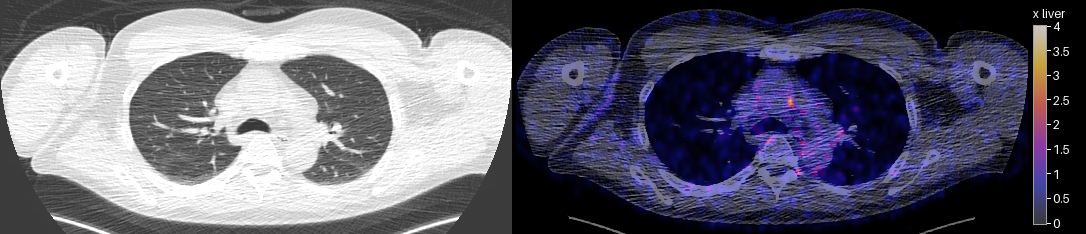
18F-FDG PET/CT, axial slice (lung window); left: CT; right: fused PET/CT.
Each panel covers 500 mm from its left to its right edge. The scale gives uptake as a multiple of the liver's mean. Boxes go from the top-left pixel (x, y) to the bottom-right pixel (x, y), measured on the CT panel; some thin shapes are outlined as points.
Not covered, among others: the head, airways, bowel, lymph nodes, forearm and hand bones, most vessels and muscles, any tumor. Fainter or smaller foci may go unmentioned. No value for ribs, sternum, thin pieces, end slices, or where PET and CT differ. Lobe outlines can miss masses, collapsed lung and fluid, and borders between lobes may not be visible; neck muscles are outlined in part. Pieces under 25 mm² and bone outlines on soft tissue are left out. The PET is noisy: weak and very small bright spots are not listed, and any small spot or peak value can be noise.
Chest.
| Structure | Location | Uptake |
|---|---|---|
| left lower lobe | (302, 152) to (364, 185) | mean uptake 0.4 times the liver's |
| right lower lobe | (159, 160) to (228, 184) | - |
| left upper lobe | (282, 56) to (392, 171) | mean uptake 0.3 times the liver's |
| right upper lobe | (129, 53) to (246, 171) | mean uptake 0.3 times the liver's |
| aorta | (239, 71) to (280, 110) and (285, 135) to (315, 170) | mean uptake 0.8 times the liver's |
| pulmonary artery | outline (288, 97) (296, 101) (302, 113) (317, 127) (320, 134) (317, 139) (310, 138) (309, 134) (301, 131) (291, 110) (284, 106) (283, 100) | - |
| left deep back muscles | (266, 183) to (302, 205) | mean uptake 0.4 times the liver's |
| right deep back muscles | (221, 181) to (256, 205) | mean uptake 0.5 times the liver's |
| left humerus | (456, 61) to (480, 84) | mean uptake 0.2 times the liver's |
| right humerus | (46, 61) to (68, 85) | mean uptake 0.2 times the liver's |
| left scapula | outline (416, 149) (423, 153) (423, 157) (409, 166) (385, 189) (376, 194) (373, 193) (374, 189) (386, 186) (402, 172) (411, 153) | - |
| right scapula | outline (117, 165) (137, 182) (145, 194) (154, 198) (155, 202) (149, 203) (132, 184) (123, 182) (114, 173) (114, 167) | - |
| sternum | (246, 43) to (282, 59) | - |
| vertebrae (parts of two levels) | (243, 135) to (277, 165) and (243, 167) to (251, 173) and outline (244, 172) (260, 178) (271, 174) (279, 174) (280, 177) (263, 189) (260, 199) (260, 194) (254, 184) (241, 174) | mean uptake 0.6 times the liver's |
| right ribs | (155, 55) to (176, 66) and (124, 83) to (137, 100) and (121, 124) to (133, 148) and outline (243, 153) (245, 160) (241, 168) (219, 190) (177, 196) (161, 190) (144, 173) (151, 172) (178, 186) (193, 186) (226, 171) | - |
| left ribs | (365, 64) to (385, 80) and (391, 98) to (399, 123) and (366, 152) to (391, 182) and (294, 180) to (328, 193) | - |